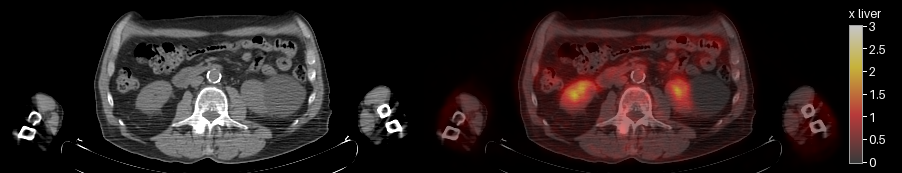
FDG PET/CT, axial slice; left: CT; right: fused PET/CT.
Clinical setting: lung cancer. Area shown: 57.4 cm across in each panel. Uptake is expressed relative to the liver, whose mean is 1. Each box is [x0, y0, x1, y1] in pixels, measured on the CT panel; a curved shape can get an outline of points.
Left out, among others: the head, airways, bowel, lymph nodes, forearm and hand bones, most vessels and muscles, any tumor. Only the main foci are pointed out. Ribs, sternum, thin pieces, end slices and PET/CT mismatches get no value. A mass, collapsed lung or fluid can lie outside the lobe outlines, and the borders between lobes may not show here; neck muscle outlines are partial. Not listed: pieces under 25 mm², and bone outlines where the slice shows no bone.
Abdomen.
| Structure | Location | Uptake |
|---|---|---|
| left kidney | [241, 79, 270, 113] | mean uptake 1.2 times the liver's |
| right kidney | [136, 81, 171, 111] | mean uptake 1.2 times the liver's |
| aorta | [207, 69, 220, 82] | mean uptake 0.6 times the liver's |
| inferior vena cava | [191, 75, 203, 86] | - |
| left deep back muscles | [214, 129, 262, 158] | mean uptake 0.3 times the liver's |
| right deep back muscles | [158, 130, 204, 157] | mean uptake 0.3 times the liver's |
| left psoas | [227, 88, 244, 119] | mean uptake 0.3 times the liver's |
| right psoas | [177, 93, 191, 118] | mean uptake 0.3 times the liver's |
| vertebrae (parts of two levels) | outline 205,88 220,90 226,99 226,113 229,118 246,128 216,123 209,130 208,125 203,123 197,132 193,132 190,124 173,125 193,114 197,97 and [199, 124, 203, 131] | mean uptake 0.6 times the liver's |
| right rib | [108, 94, 112, 105] | - |
| left ribs | [310, 73, 314, 79] and [309, 94, 314, 103] | - |